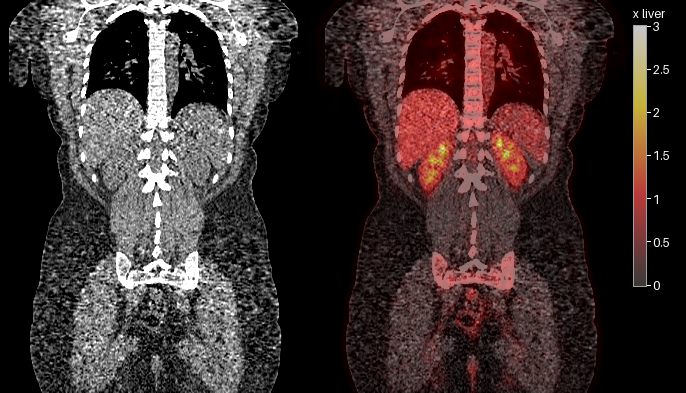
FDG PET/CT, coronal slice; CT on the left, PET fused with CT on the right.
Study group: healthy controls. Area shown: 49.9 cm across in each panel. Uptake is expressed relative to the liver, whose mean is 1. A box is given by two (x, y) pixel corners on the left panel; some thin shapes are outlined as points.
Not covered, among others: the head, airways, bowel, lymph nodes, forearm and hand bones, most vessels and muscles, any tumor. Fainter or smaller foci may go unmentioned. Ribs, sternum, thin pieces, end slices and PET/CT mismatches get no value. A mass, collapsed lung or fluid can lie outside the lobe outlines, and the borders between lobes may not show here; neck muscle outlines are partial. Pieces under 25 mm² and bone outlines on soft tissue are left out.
The plane lies in the back part of the trunk.
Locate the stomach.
At (177, 107)-(197, 128).
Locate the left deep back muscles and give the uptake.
At (161, 177)-(199, 261) and (165, 0)-(171, 2); mean uptake 0.2 times the liver's.
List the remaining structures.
Left ribs: outline (179, 3) (182, 3) (185, 6) (201, 13) (204, 16) (205, 20) (199, 15) (188, 11) (187, 9) (185, 11) (184, 9) (177, 9) (175, 11) (176, 4) and (166, 19)-(168, 24) and (216, 31)-(222, 39) and (222, 45)-(227, 55) and (225, 59)-(229, 68) and (228, 73)-(231, 83) and (228, 89)-(231, 97) and (228, 106)-(231, 113) and (230, 128)-(232, 137) and (169, 132)-(173, 138) and (169, 151)-(174, 159) and (228, 154)-(231, 162) and (213, 176)-(217, 182)
Left gluteus maximus: (191, 265)-(240, 392) and (183, 345)-(191, 355); mean uptake 0.2 times the liver's
Left ilium: (185, 251)-(198, 289); mean uptake 0.7 times the liver's
Left lower lobe: (172, 51)-(228, 118) and (179, 54)-(181, 62); mean uptake 0.4 times the liver's
Right deep back muscles: (112, 191)-(154, 264) and (140, 0)-(149, 2); mean uptake 0.2 times the liver's
Sacrum: (127, 258)-(187, 288); mean uptake 0.7 times the liver's
Liver: (83, 91)-(142, 171); here 1.0 times the whole liver's mean
Right scapula: outline (80, 0) (86, 0) (88, 3) (91, 4) (103, 3) (107, 0) (111, 0) (111, 2) (107, 3) (106, 5) (96, 6) (95, 8) (89, 9) (85, 12) (79, 22) (75, 39) (71, 42) (67, 39) (68, 32) (77, 27) (79, 19) (84, 11) (84, 7); mean uptake 0.3 times the liver's
Right lower lobe: (86, 45)-(148, 110); mean uptake 0.4 times the liver's
Right ribs: outline (131, 4) (137, 4) (138, 8) (124, 11) (121, 14) (116, 15) (111, 20) (105, 22) (110, 16) (114, 15) (116, 12) (119, 12) (122, 9) (126, 9) (127, 6) (130, 6) and (144, 19)-(147, 22) and (91, 32)-(97, 39) and (85, 45)-(90, 53) and (83, 59)-(88, 68) and (83, 73)-(87, 83) and (80, 87)-(85, 96) and (80, 104)-(84, 113) and (79, 126)-(81, 135) and (141, 133)-(144, 138) and (138, 151)-(142, 159) and (80, 153)-(83, 162) and (92, 175)-(95, 181)
Left kidney: (177, 133)-(209, 187); mean uptake 1.5 times the liver's
Left gluteus medius: (202, 260)-(205, 266)
Spleen: (186, 107)-(229, 169); mean uptake 0.7 times the liver's
Left scapula: outline (201, 0) (230, 0) (228, 4) (229, 14) (220, 6) and outline (232, 19) (236, 30) (242, 32) (245, 37) (244, 44) (239, 43) (236, 39); mean uptake 0.3 times the liver's
Aorta: (166, 34)-(179, 99); mean uptake 0.8 times the liver's
Right kidney: (102, 141)-(134, 190); mean uptake 1.5 times the liver's
Left upper lobe: (168, 12)-(221, 58); mean uptake 0.4 times the liver's
Vertebrae (parts of 17 levels): (148, 0)-(164, 6) and (139, 4)-(152, 12) and (161, 4)-(173, 12) and (149, 19)-(165, 31) and (149, 34)-(164, 44) and (149, 45)-(163, 58) and (149, 59)-(164, 71) and (148, 72)-(164, 84) and (147, 87)-(165, 99) and (147, 101)-(166, 113) and (147, 116)-(167, 128) and (145, 131)-(153, 141) and (159, 132)-(168, 141) and (143, 148)-(149, 157) and (162, 150)-(167, 159) and (139, 164)-(177, 191) and (143, 183)-(146, 193) and (166, 183)-(170, 190) and (153, 194)-(160, 206) and (155, 213)-(159, 226) and (155, 230)-(159, 242) and (152, 246)-(159, 257); mean uptake 0.9 times the liver's
Right ilium: (116, 251)-(129, 286); mean uptake 0.7 times the liver's
Right gluteus maximus: (73, 257)-(128, 391); mean uptake 0.2 times the liver's
Right upper lobe: (91, 12)-(146, 55); mean uptake 0.3 times the liver's
Increased uptake in or close to the left kidney lies at (181, 141)-(185, 146) and (187, 151)-(192, 157); brightest of these: peak uptake 2.8 times the liver's mean. On PET there is increased uptake at (122, 147)-(128, 153), in or next to the right kidney (peak uptake 2.7 times the liver's mean).